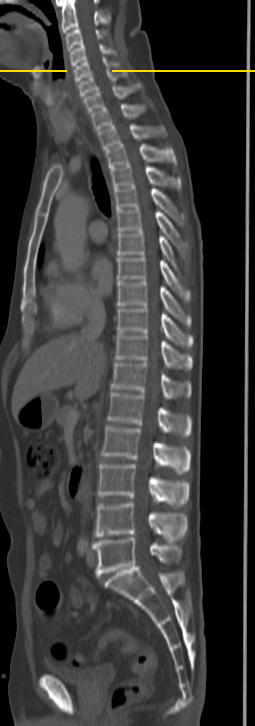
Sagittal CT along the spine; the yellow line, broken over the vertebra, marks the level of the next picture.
Level: C5.
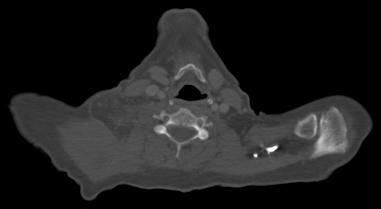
CT, axial slice, bone window.
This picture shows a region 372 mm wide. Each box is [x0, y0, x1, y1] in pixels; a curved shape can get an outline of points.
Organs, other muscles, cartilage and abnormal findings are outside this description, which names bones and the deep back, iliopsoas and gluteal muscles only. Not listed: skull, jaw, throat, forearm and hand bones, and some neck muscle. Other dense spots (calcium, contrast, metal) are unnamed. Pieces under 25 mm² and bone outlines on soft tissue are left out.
Anatomy:
- C5 vertebra: [154, 108, 211, 143]
- Part of C6: [177, 142, 182, 149]
- Left clavicle: [294, 115, 317, 136]
- Left scapula: [310, 108, 344, 157]
- Left deep back muscles (part): [187, 145, 206, 161]
- Right deep back muscles (part): [147, 141, 165, 158]